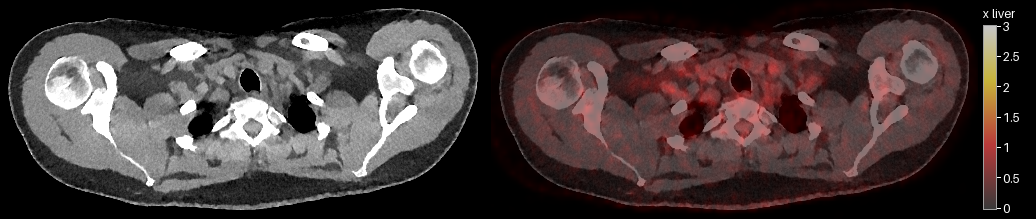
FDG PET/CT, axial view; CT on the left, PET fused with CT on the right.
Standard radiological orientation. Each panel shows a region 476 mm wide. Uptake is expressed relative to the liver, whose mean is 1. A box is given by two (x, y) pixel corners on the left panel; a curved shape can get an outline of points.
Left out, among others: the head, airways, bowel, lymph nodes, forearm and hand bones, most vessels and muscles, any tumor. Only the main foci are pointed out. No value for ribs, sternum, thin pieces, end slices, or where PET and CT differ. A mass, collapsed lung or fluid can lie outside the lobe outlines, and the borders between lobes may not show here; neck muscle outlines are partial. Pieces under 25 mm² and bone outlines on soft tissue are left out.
Level of the thoracic inlet.
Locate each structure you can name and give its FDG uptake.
Left upper lobe at (287, 95)-(317, 132). Right upper lobe at (187, 109)-(214, 137). The left thyroid lobe is at (249, 55)-(272, 72). The right thyroid lobe is at (224, 60)-(248, 75). Left deep back muscles, (258, 139)-(290, 167), mean uptake 0.2 times the liver's. Right deep back muscles (215, 139)-(248, 169): mean uptake 0.2 times the liver's. The left clavicle is at (289, 32)-(327, 49), mean uptake 0.3 times the liver's. The right clavicle is at (170, 41)-(211, 59), mean uptake 0.4 times the liver's. Left humerus (408, 40)-(447, 85): mean uptake 0.1 times the liver's. The right humerus is at (44, 57)-(92, 109), mean uptake 0.3 times the liver's. Left scapula, outline (390, 53) (394, 55) (395, 71) (409, 76) (415, 83) (415, 91) (402, 95) (392, 108) (400, 110) (410, 104) (417, 107) (417, 112) (390, 133) (367, 162) (366, 174) (359, 175) (356, 173) (364, 165) (365, 156) (379, 142) (384, 131) (381, 115) (384, 95) (378, 75) (382, 61), mean uptake 0.4 times the liver's. The right scapula is at outline (95, 89) (105, 89) (112, 100) (109, 110) (112, 140) (123, 155) (145, 170) (152, 179) (149, 185) (143, 170) (123, 157) (108, 138) (93, 128) (88, 115) (81, 114) (81, 106) and (97, 61)-(116, 92), mean uptake 0.4 times the liver's. Vertebrae (parts of two levels): (233, 98)-(266, 114) and (222, 116)-(277, 149). Right ribs: (180, 101)-(196, 114) and (208, 111)-(233, 134) and (175, 136)-(199, 149). Left ribs: (308, 91)-(322, 104) and (269, 108)-(287, 122) and (318, 124)-(328, 140).